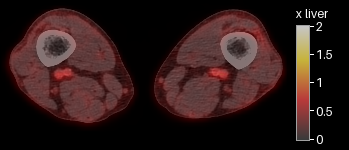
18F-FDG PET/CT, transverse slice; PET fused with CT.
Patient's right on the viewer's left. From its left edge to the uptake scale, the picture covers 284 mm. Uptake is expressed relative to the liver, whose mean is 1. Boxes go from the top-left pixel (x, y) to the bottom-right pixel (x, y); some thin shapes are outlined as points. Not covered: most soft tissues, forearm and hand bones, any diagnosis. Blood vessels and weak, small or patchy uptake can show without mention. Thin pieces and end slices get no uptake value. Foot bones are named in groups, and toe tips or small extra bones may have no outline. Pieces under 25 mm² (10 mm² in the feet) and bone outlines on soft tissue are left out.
The slice passes through the thighs.
| Structure | Location | Uptake |
|---|---|---|
| left femur | (220, 32) to (257, 68) | about 0.1 x liver |
| right femur | (36, 30) to (75, 66) | about 0.1 x liver |